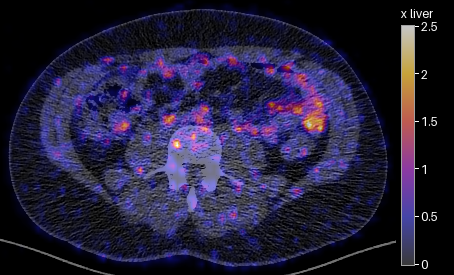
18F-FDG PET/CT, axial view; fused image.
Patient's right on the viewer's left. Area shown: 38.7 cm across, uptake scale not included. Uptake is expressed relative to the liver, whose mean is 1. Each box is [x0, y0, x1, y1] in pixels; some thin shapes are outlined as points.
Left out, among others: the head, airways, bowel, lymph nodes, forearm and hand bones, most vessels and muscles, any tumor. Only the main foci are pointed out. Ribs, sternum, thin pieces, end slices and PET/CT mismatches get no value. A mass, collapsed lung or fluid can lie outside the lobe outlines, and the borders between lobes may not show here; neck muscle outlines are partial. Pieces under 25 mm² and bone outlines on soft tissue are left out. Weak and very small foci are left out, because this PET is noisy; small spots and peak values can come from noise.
Abdominal level.
| Structure | Location | Uptake |
|---|---|---|
| aorta | [199, 110, 204, 117] | - |
| left deep back muscles | [199, 185, 263, 235] | mean uptake 0.2 times the liver's |
| right deep back muscles | [121, 181, 184, 230] | mean uptake 0.2 times the liver's |
| left psoas | [219, 125, 263, 174] | mean uptake 0.2 times the liver's |
| right psoas | [127, 122, 169, 169] | mean uptake 0.2 times the liver's |
| vertebrae (parts of two levels) | [144, 125, 224, 190] and [176, 173, 184, 189] and [228, 176, 241, 184] and [202, 178, 207, 187] and [187, 188, 195, 210] | mean uptake 0.5 times the liver's |